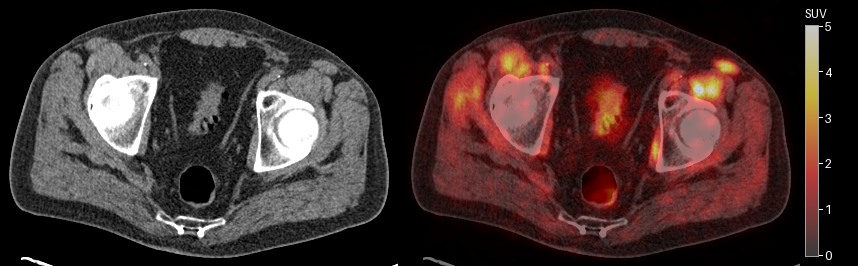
PET/CT with FDG, transverse slice; CT on the left, PET fused with CT on the right.
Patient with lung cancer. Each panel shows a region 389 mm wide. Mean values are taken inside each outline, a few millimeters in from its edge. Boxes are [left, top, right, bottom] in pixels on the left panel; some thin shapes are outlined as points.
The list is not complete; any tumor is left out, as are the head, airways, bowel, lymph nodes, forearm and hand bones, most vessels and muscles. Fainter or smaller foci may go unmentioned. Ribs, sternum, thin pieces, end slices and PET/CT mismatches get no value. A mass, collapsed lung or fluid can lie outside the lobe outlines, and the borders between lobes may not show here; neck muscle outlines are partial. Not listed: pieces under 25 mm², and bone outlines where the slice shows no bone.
Pelvis.
Structures:
- Left external iliac or femoral artery: [269, 68, 281, 79]
- Right external iliac or femoral artery: [140, 54, 150, 64]
- Left external iliac or femoral vein: [259, 74, 271, 88]
- Right external iliac or femoral vein: [148, 62, 159, 75]
- Left gluteus maximus: [223, 168, 362, 236]; SUVmean 0.9
- Right gluteus maximus: [32, 142, 155, 228]; SUVmean 0.7
- Left gluteus medius: [320, 117, 362, 175]; SUVmean 1.0
- Right gluteus medius: [42, 76, 73, 150]; SUVmean 1.5
- Left gluteus minimus: outline 339,102 347,112 341,136 325,158 313,164 309,159 325,141; SUVmean 1.1
- Right gluteus minimus: outline 72,76 78,77 79,101 98,131 102,144 89,142 69,116 66,96; SUVmean 1.9
- Left iliopsoas: [276, 69, 324, 96]; SUVmean 2.0 outside the focus
- Right iliopsoas: [92, 42, 142, 75]; SUVmean 2.2
- Left ilium and acetabulum: [253, 90, 312, 172]; SUVmean 0.8
- Right ilium and acetabulum: [88, 75, 157, 155]; SUVmean 0.8
- Sacrum: outline 160,211 170,219 178,216 206,222 223,219 223,223 204,230 202,236 198,235 196,227 190,229 184,226 182,233 178,233 176,227 157,218; SUVmean 0.4
- Left femur: [278, 110, 319, 148]; SUVmean 0.7
A focus of increased uptake lies in the left iliopsoas, at [292, 83, 313, 95]; peak above SUV 5, the top of the scale.